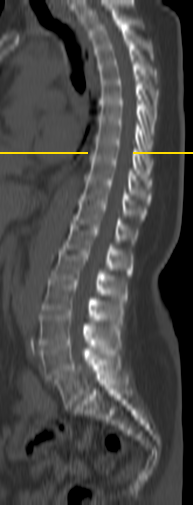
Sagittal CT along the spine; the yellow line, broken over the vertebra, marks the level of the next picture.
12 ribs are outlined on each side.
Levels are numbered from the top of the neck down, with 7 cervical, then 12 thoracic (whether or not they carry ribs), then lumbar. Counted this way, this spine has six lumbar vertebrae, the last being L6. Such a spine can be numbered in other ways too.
The line runs through the body of T9.
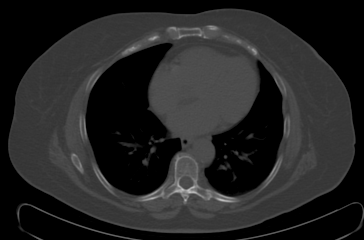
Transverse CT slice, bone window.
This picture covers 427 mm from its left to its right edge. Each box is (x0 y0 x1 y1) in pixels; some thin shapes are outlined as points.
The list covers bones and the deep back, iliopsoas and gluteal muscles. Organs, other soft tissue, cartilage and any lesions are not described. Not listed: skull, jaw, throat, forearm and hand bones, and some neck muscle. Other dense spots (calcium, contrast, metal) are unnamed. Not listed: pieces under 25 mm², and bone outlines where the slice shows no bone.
Structures:
- Part of T8: (180 193 188 200)
- T9 vertebra: (162 155 209 199)
- Left 6th rib: (274 75 285 96)
- Left 7th rib: (283 117 289 137)
- Left 8th rib: (261 156 281 189)
- Left 9th rib: (204 187 237 202)
- Right 6th rib: (86 71 99 91)
- Right 7th rib: (80 116 86 141)
- Right 8th rib: (93 166 114 195)
- Right 9th rib: (139 177 171 200)
- Sternum: (177 28 203 38)
- Right scapula: (71 153 83 171)
- Left deep back muscles: (190 196 220 210)
- Right deep back muscles: (150 195 180 209)